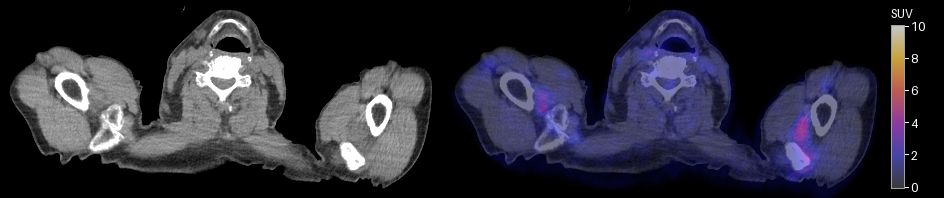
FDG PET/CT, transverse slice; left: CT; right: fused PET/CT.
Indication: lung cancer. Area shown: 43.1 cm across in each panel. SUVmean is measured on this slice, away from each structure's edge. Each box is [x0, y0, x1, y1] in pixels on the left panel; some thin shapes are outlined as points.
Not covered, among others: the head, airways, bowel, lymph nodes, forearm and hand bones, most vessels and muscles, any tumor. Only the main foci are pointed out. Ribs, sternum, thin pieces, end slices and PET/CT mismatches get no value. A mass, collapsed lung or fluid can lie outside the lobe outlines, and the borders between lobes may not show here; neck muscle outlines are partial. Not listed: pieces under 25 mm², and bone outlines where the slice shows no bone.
Level of the middle cervical spine.
On this slice:
Left humerus: [366, 94, 391, 135]; SUVmean about 0.6
Right humerus: [55, 71, 88, 110]; SUVmean about 0.7
Left scapula: [342, 143, 363, 169]; SUVmean about 2.0
Right scapula: [91, 106, 122, 150]; SUVmean about 1.3
Cervical vertebrae (parts of two levels): [215, 56, 235, 68] and outline 236,60 239,60 237,73 249,76 247,86 236,86 221,100 210,86 197,84 196,72 205,74 209,70 205,63 212,62 220,71 226,72
A focus of increased uptake lies in the left arm or shoulder, at [351, 118, 362, 139]; peak SUV 4.4 in this picture.